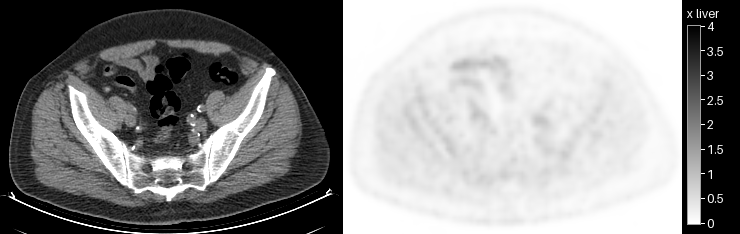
PET/CT with FDG, axial view; left: CT; right: PET, darker meaning more uptake.
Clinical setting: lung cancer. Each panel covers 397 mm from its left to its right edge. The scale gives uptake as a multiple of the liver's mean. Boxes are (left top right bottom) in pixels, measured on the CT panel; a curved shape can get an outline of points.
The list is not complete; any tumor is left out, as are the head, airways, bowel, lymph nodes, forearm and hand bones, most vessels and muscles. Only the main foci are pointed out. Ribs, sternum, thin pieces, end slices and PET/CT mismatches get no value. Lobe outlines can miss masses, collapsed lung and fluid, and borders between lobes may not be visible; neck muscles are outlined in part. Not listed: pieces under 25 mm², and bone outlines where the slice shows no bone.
Pelvic level.
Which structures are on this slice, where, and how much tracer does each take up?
Anatomy and uptake:
Left iliac artery: (197 105 203 111)
Right iliac artery: (127 104 134 111)
Left iliac vein: (194 118 206 130)
Right iliac vein: (125 115 135 126)
Left deep back muscles: (183 191 197 200)
Right deep back muscles: (141 192 161 200)
Left gluteus maximus: outline 287,145 292,146 293,152 282,173 225,196 215,199 210,197 211,191 219,184; mean uptake 0.3 times the liver's
Right gluteus maximus: outline 35,151 69,169 120,186 130,197 131,203 124,205 45,183 38,176 33,163; mean uptake 0.4 times the liver's
Left gluteus medius: outline 284,89 291,94 296,108 297,128 294,135 257,157 238,163 240,154 275,115 279,96; mean uptake 0.3 times the liver's
Right gluteus medius: (33 93 98 168); mean uptake 0.5 times the liver's
Left gluteus minimus: outline 273,79 280,86 273,112 257,133 246,138 263,111 268,86; mean uptake 0.3 times the liver's
Right gluteus minimus: outline 56,89 64,94 70,115 87,141 89,149 75,140 63,124 54,95; mean uptake 0.7 times the liver's
Left iliopsoas: (205 73 261 125); mean uptake 0.3 times the liver's
Right iliopsoas: (70 79 126 129); mean uptake 0.4 times the liver's
Left ilium: outline 268,68 274,73 257,121 242,138 225,169 211,181 209,158 213,135 237,119 245,110; mean uptake 0.5 times the liver's
Right ilium: outline 69,87 84,95 92,117 120,143 125,168 123,182 113,175 78,128 73,117; mean uptake 0.6 times the liver's
Sacrum: (123 137 212 200); mean uptake 0.5 times the liver's